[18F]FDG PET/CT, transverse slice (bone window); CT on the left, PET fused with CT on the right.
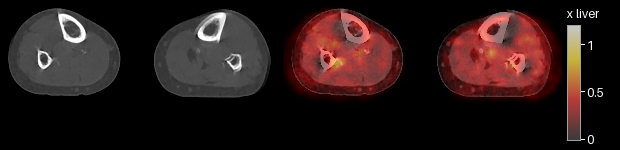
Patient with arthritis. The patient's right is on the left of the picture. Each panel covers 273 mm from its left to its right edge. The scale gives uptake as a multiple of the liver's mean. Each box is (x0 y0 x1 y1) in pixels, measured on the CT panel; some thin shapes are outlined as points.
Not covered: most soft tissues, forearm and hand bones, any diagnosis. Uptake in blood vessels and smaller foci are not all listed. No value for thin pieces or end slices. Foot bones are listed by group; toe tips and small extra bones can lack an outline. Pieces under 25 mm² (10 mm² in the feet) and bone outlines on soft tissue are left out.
The slice passes through the lower legs.
The left fibula is at (227 53 241 71). Right fibula at (38 49 52 69). Left tibia (198 12 227 43): about 0.3 x liver. Right tibia (58 12 86 43): about 0.3 x liver.